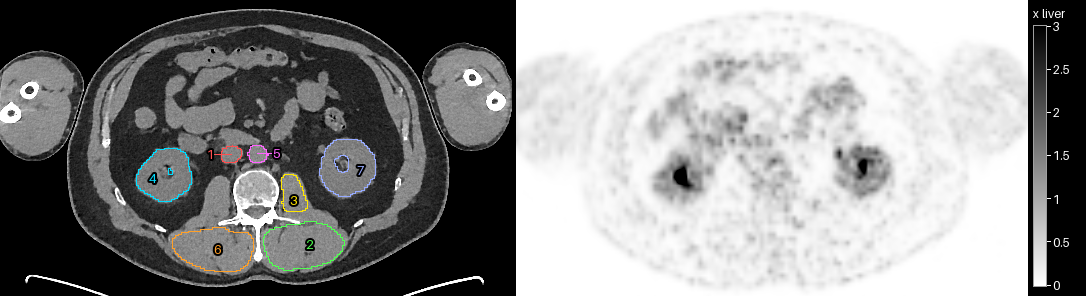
PET/CT with FDG, transverse slice; left: CT; right: PET, darker meaning more uptake.
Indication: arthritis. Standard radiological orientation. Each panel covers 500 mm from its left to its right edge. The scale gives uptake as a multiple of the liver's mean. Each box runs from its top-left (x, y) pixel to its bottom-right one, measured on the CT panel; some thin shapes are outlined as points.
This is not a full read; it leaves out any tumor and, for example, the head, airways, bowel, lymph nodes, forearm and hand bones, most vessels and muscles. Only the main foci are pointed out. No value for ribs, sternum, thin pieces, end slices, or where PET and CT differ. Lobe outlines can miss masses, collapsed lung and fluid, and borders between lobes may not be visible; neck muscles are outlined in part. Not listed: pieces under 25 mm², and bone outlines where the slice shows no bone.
Abdomen.
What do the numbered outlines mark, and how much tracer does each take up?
1: inferior vena cava, mean uptake 0.5 times the liver's
2: left deep back muscles, mean uptake 0.2 times the liver's
3: left psoas, mean uptake 0.3 times the liver's
4: right kidney, mean uptake 1.4 times the liver's
5: aorta, mean uptake 0.7 times the liver's
6: right deep back muscles, mean uptake 0.2 times the liver's
7: left kidney, mean uptake 1.2 times the liver's
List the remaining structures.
Right psoas: (206, 178) to (228, 216); mean uptake 0.2 times the liver's
Vertebra: (232, 169) to (280, 208) and outline (270, 212) (274, 214) (274, 218) (260, 228) (260, 261) (253, 257) (256, 250) (256, 232) (251, 224) (242, 224) (240, 221) (219, 224) (232, 220) (239, 214) (258, 220); mean uptake 0.6 times the liver's
Right ribs: (103, 140) to (110, 146) and (115, 187) to (125, 203) and (155, 226) to (165, 231)
Left ribs: (395, 178) to (400, 189) and (354, 220) to (362, 226)
On PET there is increased uptake at (341, 158) to (356, 178), in or next to the left kidney (peak above 3 times the liver's mean, the top of the scale). On PET there is increased uptake at (157, 164) to (176, 188), in or next to the right kidney (peak above 3 times the liver's mean, the top of the scale).